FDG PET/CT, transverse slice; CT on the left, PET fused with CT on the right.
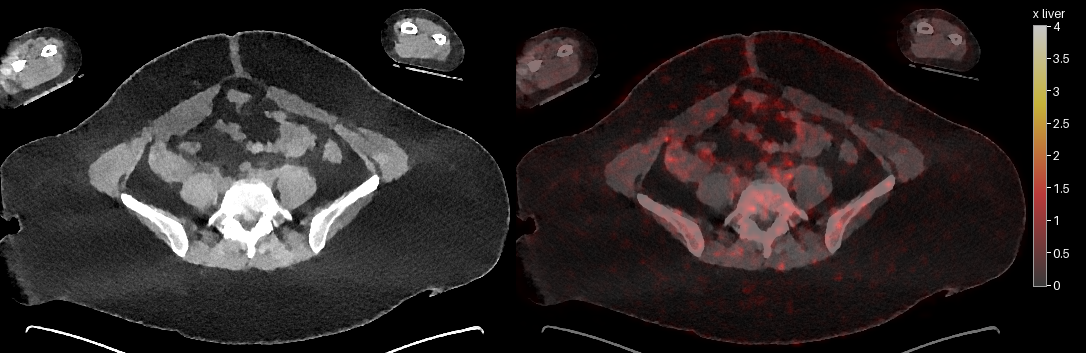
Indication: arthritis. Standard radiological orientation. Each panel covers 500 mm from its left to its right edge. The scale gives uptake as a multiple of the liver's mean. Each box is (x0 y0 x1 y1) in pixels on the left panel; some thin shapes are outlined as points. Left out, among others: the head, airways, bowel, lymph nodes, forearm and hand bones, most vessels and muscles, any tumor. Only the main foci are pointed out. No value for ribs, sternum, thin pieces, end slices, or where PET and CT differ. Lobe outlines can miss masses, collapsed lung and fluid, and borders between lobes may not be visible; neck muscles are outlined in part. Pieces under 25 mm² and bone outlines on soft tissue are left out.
Level of the iliac crests.
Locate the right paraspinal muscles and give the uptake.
At (191 232 245 268); about 0.3 x liver.
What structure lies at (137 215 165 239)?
Right gluteus medius.
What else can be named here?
Left iliac vein: (252 169 274 185)
Left psoas muscle: (277 166 313 204); about 0.2 x liver
Right iliac artery: (210 164 220 176)
Left paraspinal muscles: (258 234 307 267); about 0.2 x liver
Vertebra: (212 182 289 227) and outline 261,220 266,220 266,226 271,233 255,240 254,253 249,256 247,239 250,233 258,232 and (226 225 241 239); about 0.7 x liver
Right psoas muscle: (181 172 219 207); about 0.1 x liver
Right iliac bone: outline 120,191 182,225 188,240 185,258 173,252 172,243 151,219 121,201; about 0.5 x liver
Left iliac artery: (271 169 277 177)
Right iliac vein: (218 177 228 190)
Left iliac bone: outline 375,173 380,174 377,189 356,199 335,217 327,228 324,246 315,255 308,244 313,217 338,204; about 0.6 x liver
Left gluteus medius: outline 361,200 368,200 367,207 350,224 332,234 331,228 335,220 346,209; about 0.2 x liver